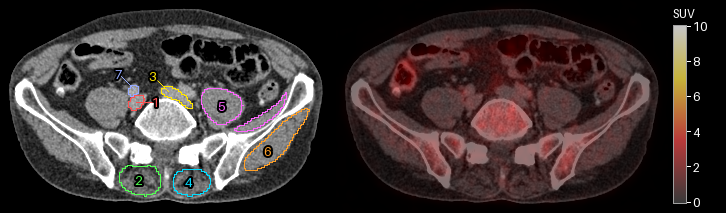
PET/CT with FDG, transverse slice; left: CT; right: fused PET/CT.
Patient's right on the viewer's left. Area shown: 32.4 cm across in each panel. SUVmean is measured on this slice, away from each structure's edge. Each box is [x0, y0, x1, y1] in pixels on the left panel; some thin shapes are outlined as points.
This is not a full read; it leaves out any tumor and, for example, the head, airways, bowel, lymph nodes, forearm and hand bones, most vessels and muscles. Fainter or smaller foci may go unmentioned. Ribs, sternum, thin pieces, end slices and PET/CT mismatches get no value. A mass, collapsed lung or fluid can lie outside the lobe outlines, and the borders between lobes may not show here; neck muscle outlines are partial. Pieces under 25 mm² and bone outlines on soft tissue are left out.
Pelvis.
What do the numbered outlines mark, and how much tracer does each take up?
1: right iliac vein
2: right paraspinal muscles, mean SUV 0.5
3: left iliac vein
4: left paraspinal muscles, mean SUV 0.7
5: left psoas and iliacus, mean SUV 0.8
6: left gluteus medius, mean SUV 0.8
7: right iliac artery
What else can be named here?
Left iliac artery: [179, 85, 196, 97]
Right gluteus maximus: [80, 175, 89, 179]
Right gluteus medius: outline 25,112 43,121 75,146 86,158 86,165 79,167 51,153 27,124; mean SUV 0.8
Right psoas muscle: [87, 88, 126, 124]; mean SUV 0.7
Right iliacus muscle: outline 47,103 51,108 67,112 77,120 83,121 89,128 82,130 67,124 47,107
Left iliac bone: outline 300,71 313,80 310,101 293,115 281,119 267,135 254,142 240,160 237,175 224,187 217,188 214,173 225,155 229,134 250,134 268,125 283,110 295,76; mean SUV 1.4
Right iliac bone: outline 22,79 32,84 42,107 60,122 80,133 101,134 102,152 113,166 113,187 108,187 92,173 88,159 75,142 20,106 16,99 16,85; mean SUV 1.3
Sacrum: [182, 134, 227, 161] and [105, 133, 148, 158]; mean SUV 1.7
Vertebra: [135, 99, 196, 139] and [137, 156, 150, 162] and [180, 156, 193, 164]; mean SUV 2.2